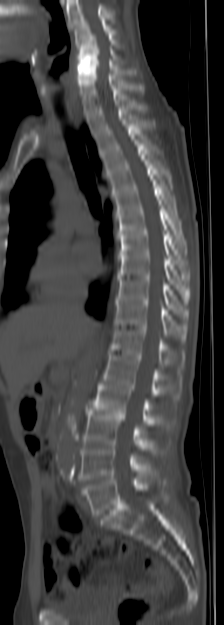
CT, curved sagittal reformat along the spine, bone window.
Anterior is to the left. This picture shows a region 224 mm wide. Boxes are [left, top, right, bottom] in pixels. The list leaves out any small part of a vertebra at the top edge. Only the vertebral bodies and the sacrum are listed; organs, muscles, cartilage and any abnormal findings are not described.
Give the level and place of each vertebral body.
C2 at [67, 0, 83, 29] (cut by the top edge). C3: [75, 25, 89, 39]. C4: [82, 38, 96, 49]. C5: [79, 50, 98, 64]. C6 at [79, 65, 95, 79]. C7 at [80, 80, 95, 94]. The T1 vertebra is at [82, 95, 100, 114]. T2: [88, 115, 106, 131]. The T3 vertebra is at [96, 135, 116, 150]. T4 at [104, 150, 127, 171]. T5 at [111, 170, 135, 191]. The T6 vertebra is at [116, 195, 140, 211]. T7: [118, 210, 144, 229]. The T8 vertebra is at [121, 230, 148, 254]. The T9 vertebra is at [121, 260, 148, 274]. The T10 vertebra is at [118, 280, 148, 299]. T11 at [116, 304, 147, 324]. T12 at [113, 330, 143, 354]. L1: [106, 355, 137, 384]. L2: [96, 388, 129, 416]. L3: [86, 415, 117, 444]. The L4 vertebra is at [81, 450, 114, 479]. L5: [86, 480, 117, 511]. Sacrum and coccyx: [101, 500, 197, 609].